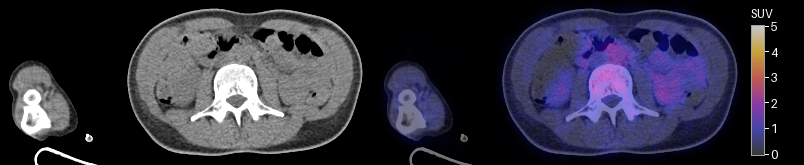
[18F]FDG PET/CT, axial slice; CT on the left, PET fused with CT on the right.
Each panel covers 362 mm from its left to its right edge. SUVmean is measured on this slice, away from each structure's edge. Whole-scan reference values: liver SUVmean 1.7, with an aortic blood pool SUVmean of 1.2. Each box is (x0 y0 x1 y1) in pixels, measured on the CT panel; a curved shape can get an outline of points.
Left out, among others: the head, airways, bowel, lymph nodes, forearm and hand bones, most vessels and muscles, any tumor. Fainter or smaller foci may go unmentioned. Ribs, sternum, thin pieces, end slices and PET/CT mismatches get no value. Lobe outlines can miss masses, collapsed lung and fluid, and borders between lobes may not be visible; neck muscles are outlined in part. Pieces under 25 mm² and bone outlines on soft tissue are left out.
Abdominal level.
[{"structure": "right kidney", "location": "(180 90 191 101)"}, {"structure": "aorta", "location": "(237 48 249 60)"}, {"structure": "left deep back muscles", "location": "(244 116 297 144)", "uptake": "SUVmean about 0.5"}, {"structure": "right deep back muscles", "location": "(181 119 237 146)", "uptake": "SUVmean about 0.5"}, {"structure": "left psoas", "location": "(258 67 277 103)", "uptake": "SUVmean about 0.6"}, {"structure": "right psoas", "location": "(197 73 211 104)", "uptake": "SUVmean about 0.6"}, {"structure": "vertebra", "location": "outline 230,64 249,67 257,78 255,94 260,102 283,115 264,112 254,118 250,110 244,108 238,115 238,123 229,109 220,120 209,114 191,120 191,116 213,103 216,73", "uptake": "SUVmean about 1.6"}]